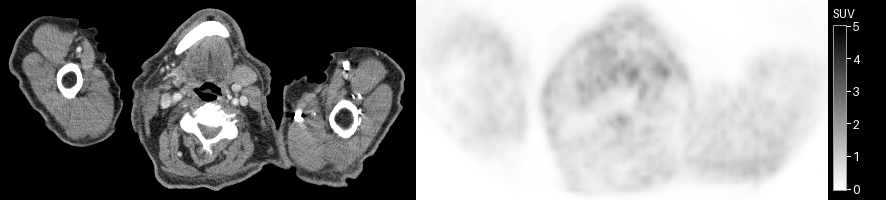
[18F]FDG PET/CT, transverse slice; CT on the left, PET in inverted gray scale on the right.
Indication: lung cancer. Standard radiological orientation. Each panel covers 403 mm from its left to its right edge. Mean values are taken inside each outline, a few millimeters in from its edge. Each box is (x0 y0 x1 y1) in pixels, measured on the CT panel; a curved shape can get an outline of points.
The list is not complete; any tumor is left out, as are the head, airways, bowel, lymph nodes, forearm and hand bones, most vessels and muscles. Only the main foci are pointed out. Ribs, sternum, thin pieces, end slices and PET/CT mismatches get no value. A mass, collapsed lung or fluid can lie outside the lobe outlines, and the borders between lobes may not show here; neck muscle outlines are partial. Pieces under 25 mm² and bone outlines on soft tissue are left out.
Level of the middle cervical spine.
On this slice:
- Left humerus: (329 100 359 138); mean SUV 0.7
- Right humerus: (57 64 82 98); mean SUV 0.5
- Cervical vertebrae (parts of two levels): (203 102 217 109) and outline 200,107 204,115 223,111 226,115 234,115 226,117 226,122 236,121 233,124 236,135 212,141 208,145 210,152 204,149 203,142 194,132 183,129 180,124 186,115 196,118; mean SUV 0.8